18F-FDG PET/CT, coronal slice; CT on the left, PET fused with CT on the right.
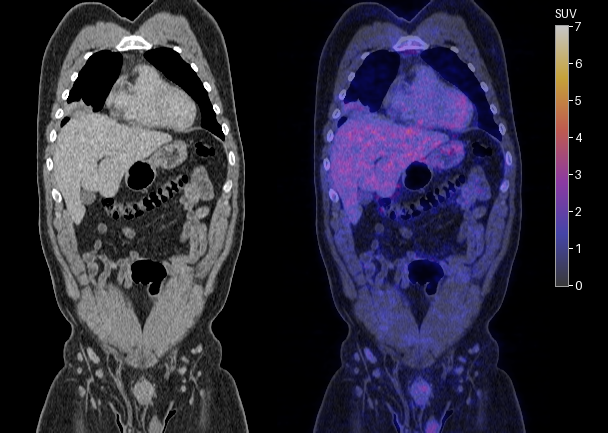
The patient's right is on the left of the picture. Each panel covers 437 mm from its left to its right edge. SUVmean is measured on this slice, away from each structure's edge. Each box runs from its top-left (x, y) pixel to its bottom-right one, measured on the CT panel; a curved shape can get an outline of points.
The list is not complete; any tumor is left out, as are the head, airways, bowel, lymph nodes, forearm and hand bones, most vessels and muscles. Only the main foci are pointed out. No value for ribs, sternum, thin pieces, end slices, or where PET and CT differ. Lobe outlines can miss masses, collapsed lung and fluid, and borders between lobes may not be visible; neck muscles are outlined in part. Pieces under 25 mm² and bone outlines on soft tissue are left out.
The plane lies in the front part of the trunk.
[{"structure": "gallbladder", "location": "(79, 189) to (94, 203)", "uptake": "SUVmean 1.5, below the liver"}, {"structure": "liver", "location": "(53, 112) to (170, 224)", "uptake": "SUVmean 2.1"}, {"structure": "right lower lobe", "location": "(62, 118) to (67, 125)"}, {"structure": "right middle lobe", "location": "(67, 84) to (111, 110)"}, {"structure": "left upper lobe", "location": "outline (155, 49) (171, 49) (177, 52) (182, 61) (192, 69) (206, 92) (214, 119) (221, 129) (223, 138) (201, 125) (202, 114) (197, 101) (178, 83) (168, 78) (157, 66) (146, 59) (145, 52) (154, 51)", "uptake": "SUVmean 0.6, well below the liver"}, {"structure": "right upper lobe", "location": "(70, 51) to (121, 93)", "uptake": "SUVmean 0.6, well below the liver"}, {"structure": "stomach", "location": "(124, 141) to (186, 190)", "uptake": "SUVmean 1.1, below the liver"}, {"structure": "myocardium", "location": "(152, 86) to (196, 130)", "uptake": "SUVmean 1.6, below the liver"}, {"structure": "right atrium", "location": "(104, 81) to (123, 115)", "uptake": "SUVmean 1.2, below the liver"}, {"structure": "left ventricle", "location": "(164, 92) to (191, 125)", "uptake": "SUVmean 1.9, similar to the liver"}, {"structure": "right ventricle", "location": "(122, 67) to (167, 128)", "uptake": "SUVmean 1.6, below the liver"}, {"structure": "portal and splenic vein", "location": "(99, 152) to (109, 156)"}, {"structure": "sternum", "location": "(117, 36) to (149, 50)"}, {"structure": "right ribs", "location": "(85, 52) to (90, 59) and (72, 73) to (76, 80) and (63, 90) to (68, 98) and (56, 109) to (62, 117) and (51, 131) to (55, 141) and (46, 159) to (51, 170) and (52, 189) to (61, 200)"}, {"structure": "left ribs", "location": "(174, 47) to (179, 51) and (191, 64) to (196, 70) and (203, 82) to (210, 91) and (213, 105) to (218, 113) and (222, 124) to (226, 134) and (229, 152) to (233, 164) and (224, 182) to (231, 188)"}]